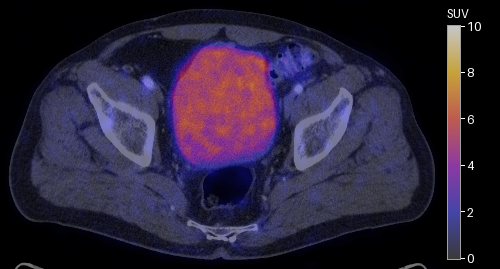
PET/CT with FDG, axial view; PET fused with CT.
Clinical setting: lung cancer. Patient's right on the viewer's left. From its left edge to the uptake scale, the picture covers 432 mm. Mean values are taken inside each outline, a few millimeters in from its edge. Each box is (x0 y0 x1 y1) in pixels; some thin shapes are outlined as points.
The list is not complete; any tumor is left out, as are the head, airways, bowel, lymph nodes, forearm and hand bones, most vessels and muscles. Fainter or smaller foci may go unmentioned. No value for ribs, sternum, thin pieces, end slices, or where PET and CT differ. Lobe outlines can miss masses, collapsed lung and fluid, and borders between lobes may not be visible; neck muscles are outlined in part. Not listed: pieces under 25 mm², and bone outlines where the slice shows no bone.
Pelvis.
| Structure | Location | Uptake |
|---|---|---|
| bladder | (173 42 274 166) | SUV up to 7.0 here |
| left external iliac artery | (295 83 301 93) | - |
| right external iliac artery | (142 75 154 88) | - |
| left external iliac vein | (284 92 295 113) | - |
| right external iliac vein | (153 86 163 100) | - |
| left gluteus maximus | (264 172 412 239) | mean SUV 0.5 |
| right gluteus maximus | (36 161 190 241) | mean SUV 0.6 |
| left gluteus medius | (318 95 406 179) | mean SUV 0.7 |
| right gluteus medius | (42 100 92 170) | mean SUV 0.7 |
| left gluteus minimus | outline 368,92 375,95 375,100 360,140 349,153 325,164 347,136 359,98 | mean SUV 0.8 |
| right gluteus minimus | outline 67,91 75,92 83,100 93,125 121,157 102,154 85,139 65,102 | mean SUV 0.8 |
| left iliopsoas muscle | (291 68 361 117) | mean SUV 0.8 |
| right iliopsoas muscle | (78 65 152 111) | mean SUV 0.8 |
| left iliac bone | (293 88 352 170) | mean SUV 0.9 |
| right iliac bone | (87 83 154 167) | mean SUV 0.8 |
| sacrum | outline 188,220 211,228 238,228 253,223 257,228 241,231 235,235 234,241 225,241 217,237 207,237 206,231 188,225 | mean SUV 0.8 |